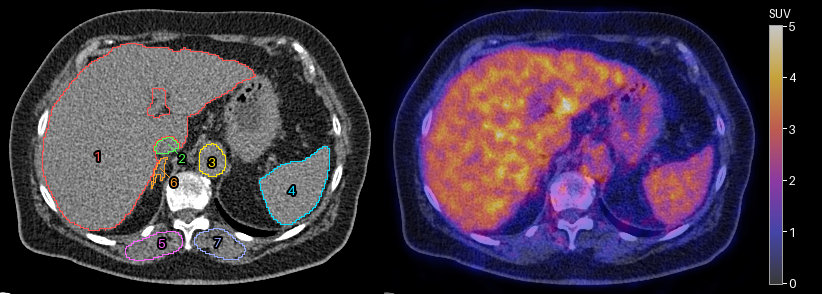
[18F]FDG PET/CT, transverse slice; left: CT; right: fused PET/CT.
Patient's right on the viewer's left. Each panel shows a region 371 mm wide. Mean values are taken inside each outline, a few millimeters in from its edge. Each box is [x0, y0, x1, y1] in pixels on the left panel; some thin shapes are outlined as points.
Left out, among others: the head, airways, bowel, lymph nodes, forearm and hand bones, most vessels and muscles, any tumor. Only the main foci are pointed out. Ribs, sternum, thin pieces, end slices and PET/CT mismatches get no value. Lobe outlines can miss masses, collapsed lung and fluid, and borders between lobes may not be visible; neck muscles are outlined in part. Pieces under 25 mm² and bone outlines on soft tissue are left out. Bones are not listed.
Abdominal level.
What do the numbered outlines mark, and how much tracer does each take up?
1: liver, SUVmean about 3.1
2: inferior vena cava, SUVmean about 2.8, similar to the liver
3: aorta, SUVmean about 2.3, below the liver
4: spleen, SUVmean about 2.6, below the liver
5: right deep back muscles, SUVmean about 1.0
6: right adrenal gland
7: left deep back muscles, SUVmean about 0.8
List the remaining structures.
Left lower lobe: [219, 206, 272, 236]
Stomach: [225, 75, 279, 160]; SUVmean about 2.0, below the liver
Portal and splenic vein: [148, 89, 164, 114]